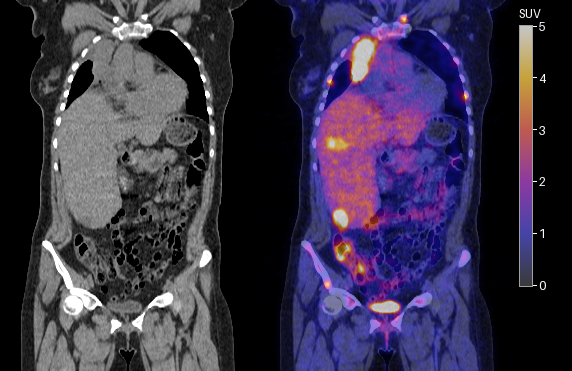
[18F]FDG PET/CT, coronal slice; CT on the left, PET fused with CT on the right.
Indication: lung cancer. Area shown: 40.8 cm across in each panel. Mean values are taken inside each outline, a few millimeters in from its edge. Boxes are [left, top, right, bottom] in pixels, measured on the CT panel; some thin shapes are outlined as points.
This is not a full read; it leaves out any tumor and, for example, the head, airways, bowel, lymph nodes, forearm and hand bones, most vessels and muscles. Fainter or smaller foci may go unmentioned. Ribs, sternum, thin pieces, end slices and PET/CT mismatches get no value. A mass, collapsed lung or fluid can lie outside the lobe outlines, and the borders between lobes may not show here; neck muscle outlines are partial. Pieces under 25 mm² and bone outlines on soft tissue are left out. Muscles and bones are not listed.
The plane lies in the front part of the trunk.
The urinary bladder is at [109, 302, 141, 312], peak above SUV 5, the top of the scale. Liver, [58, 90, 164, 228], SUVmean 2.4 away from the focus. Left lower lobe: [189, 109, 208, 121]. Right lower lobe at [66, 99, 72, 106]. The right middle lobe is at [68, 69, 91, 100], SUVmean 0.7. The left upper lobe is at outline 154,32 169,32 173,34 191,54 202,82 203,93 201,96 205,101 205,108 194,108 188,111 186,106 190,98 188,82 179,76 154,51 143,48 143,39 147,39, SUVmean 0.8. Right upper lobe at [76, 62, 90, 74]. Pancreas at [135, 150, 150, 170]. The stomach is at [162, 116, 196, 145] and [145, 148, 175, 171], SUVmean 0.8. Myocardium outline 163,71 175,73 183,79 187,86 185,104 180,110 173,113 162,113 153,108 145,95 145,88 143,87 146,79 155,73 162,73: SUVmean 1.4. The right atrium is at [104, 71, 128, 106], SUVmean 1.2. Left ventricle, [156, 77, 182, 110], SUVmean 1.0. Right ventricle, [126, 82, 163, 119], SUVmean 1.8. Aorta, [113, 45, 135, 80], SUVmean 1.6. Left external iliac or femoral artery at [166, 279, 169, 284]. Right iliac artery at [87, 274, 91, 280]. Left external iliac or femoral vein at [162, 283, 168, 289]. The right iliac or femoral vein is at [88, 279, 93, 286]. Portal and splenic vein: [117, 141, 122, 145]. Main pulmonary artery, [134, 52, 154, 80], SUVmean 1.5.
Increased uptake in the chest, right of the midline, next to the aorta and the right atrium covers [91, 37, 117, 81] (peak above SUV 5, the top of the scale). There is a focus of increased uptake in the liver (peak above SUV 5, the top of the scale), at [68, 139, 76, 147]. A focus of increased uptake lies in the chest, left of the midline, next to the left upper lobe and a left rib, at [204, 96, 207, 98]; peak SUV 4.7 in this picture. A focus of increased uptake lies at the edge of the left clavicle, at [143, 19, 147, 21]; peak SUV 4.5 in this picture. Focal uptake in the chest, right of the midline, next to the right middle lobe and a right rib, at [69, 81, 73, 85]: peak SUV 4.5 in this picture.
There is increased uptake outside the named organs at [77, 249, 84, 259], [84, 245, 90, 250] and [99, 266, 103, 271] (brightest of these: peak above SUV 5, the top of the scale). Uptake is also increased at [74, 210, 88, 228] and [80, 141, 87, 147] (brightest of these: peak above SUV 5, the top of the scale).